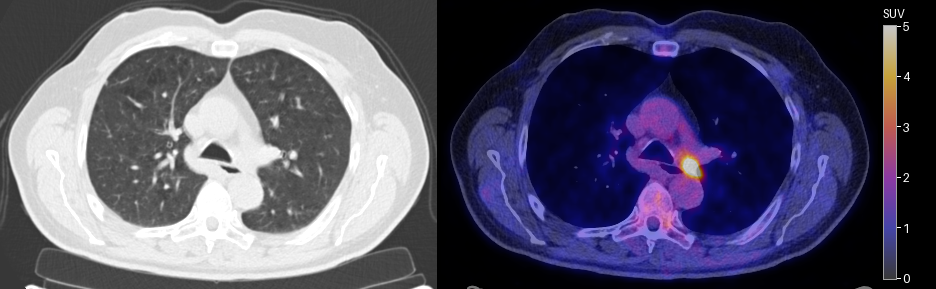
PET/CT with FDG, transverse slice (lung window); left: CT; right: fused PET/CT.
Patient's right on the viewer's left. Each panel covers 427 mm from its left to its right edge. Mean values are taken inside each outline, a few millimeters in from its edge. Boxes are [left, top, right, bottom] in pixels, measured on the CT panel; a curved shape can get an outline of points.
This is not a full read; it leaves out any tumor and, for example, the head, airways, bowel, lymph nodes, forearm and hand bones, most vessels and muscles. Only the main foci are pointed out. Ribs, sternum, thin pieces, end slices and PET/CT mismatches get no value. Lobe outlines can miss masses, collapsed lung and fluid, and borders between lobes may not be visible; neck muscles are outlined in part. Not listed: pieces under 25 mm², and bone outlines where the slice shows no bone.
Chest.
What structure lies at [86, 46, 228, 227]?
Right upper lobe, SUVmean about 0.5.
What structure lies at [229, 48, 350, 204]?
Left upper lobe, SUVmean about 0.5.
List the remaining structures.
Left deep back muscles: [214, 242, 254, 263]; SUVmean about 1.1
Aorta: [200, 97, 237, 133] and [228, 174, 262, 209]; SUVmean about 1.7
Vertebrae (parts of two levels): outline 212,183 217,183 228,194 231,205 228,224 250,240 247,249 222,236 208,238 202,233 179,241 172,239 172,234 197,221 198,196 and [206, 239, 213, 252]; SUVmean about 1.7
Left ribs: [291, 50, 327, 76] and [345, 97, 358, 121] and [349, 145, 358, 172] and outline 337,199 338,207 316,235 305,243 286,243 304,233 and [232, 212, 241, 228] and [244, 233, 253, 240]
Right ribs: [120, 40, 162, 61] and [78, 125, 85, 167] and [88, 196, 102, 219] and outline 194,207 195,218 172,234 137,235 138,231 146,228 176,225 183,221
Right scapula: outline 48,150 57,153 58,164 63,173 62,187 68,205 81,224 101,243 90,241 88,233 66,206 60,190 61,175 48,158 46,154
Left lower lobe: [242, 185, 325, 233]; SUVmean about 0.7
Pulmonary artery: [246, 145, 257, 158]
Left scapula: outline 380,155 386,156 386,161 374,194 363,211 348,222 340,242 337,243 343,225 360,211 370,197 371,187 378,175 376,162
Right deep back muscles: [165, 237, 204, 258]; SUVmean about 1.1
Sternum: [212, 41, 237, 56]
There is a focus of increased uptake in the chest, left of the midline, next to the aorta and the left upper lobe (peak over SUV 5, where the scale ends), at [240, 157, 261, 177].